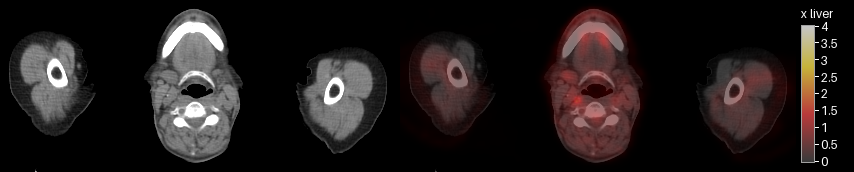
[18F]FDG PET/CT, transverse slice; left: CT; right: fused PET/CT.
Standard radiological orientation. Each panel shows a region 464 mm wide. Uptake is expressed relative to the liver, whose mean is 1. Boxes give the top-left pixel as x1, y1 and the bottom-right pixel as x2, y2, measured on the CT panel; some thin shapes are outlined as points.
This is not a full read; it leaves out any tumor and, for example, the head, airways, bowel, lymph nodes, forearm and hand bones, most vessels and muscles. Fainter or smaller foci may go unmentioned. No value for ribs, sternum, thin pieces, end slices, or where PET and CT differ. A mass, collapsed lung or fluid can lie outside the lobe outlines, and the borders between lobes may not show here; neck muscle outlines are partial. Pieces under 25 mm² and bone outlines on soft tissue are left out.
Level of the middle cervical spine.
Left humerus x1=324 y1=77 x2=343 y2=104: mean uptake 0.3 times the liver's. The right humerus is at x1=47 y1=59 x2=67 y2=87, mean uptake 0.3 times the liver's. The cervical vertebrae (parts of two levels) are at x1=185 y1=102 x2=204 y2=116 and x1=212 y1=107 x2=217 y2=111 and x1=171 y1=108 x2=179 y2=113 and x1=206 y1=115 x2=216 y2=122 and x1=174 y1=118 x2=186 y2=126 and x1=206 y1=121 x2=215 y2=124, mean uptake 0.6 times the liver's.
There is a focus of increased uptake at the level of the middle of the neck, right of the midline, in front of the spine (peak uptake 1.6 times the liver's mean), at x1=175 y1=98 x2=179 y2=102.